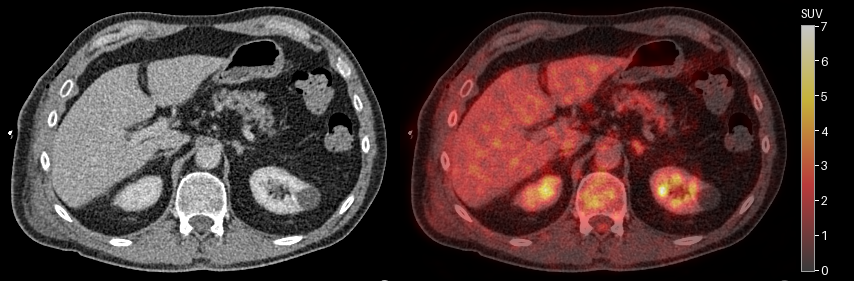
[18F]FDG PET/CT, transverse slice; left: CT; right: fused PET/CT.
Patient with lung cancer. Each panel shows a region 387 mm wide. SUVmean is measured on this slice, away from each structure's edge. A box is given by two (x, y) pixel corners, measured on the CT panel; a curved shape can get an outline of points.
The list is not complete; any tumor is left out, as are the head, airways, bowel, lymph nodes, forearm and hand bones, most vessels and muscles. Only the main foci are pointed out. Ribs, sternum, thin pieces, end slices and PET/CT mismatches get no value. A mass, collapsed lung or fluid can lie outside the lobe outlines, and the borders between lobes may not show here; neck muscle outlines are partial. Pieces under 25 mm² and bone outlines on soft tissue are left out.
The slice passes through the abdomen.
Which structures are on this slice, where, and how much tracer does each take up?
The left adrenal gland is at (232, 140)-(249, 153). The right adrenal gland is at (153, 150)-(175, 158). The left kidney is at (249, 167)-(317, 213), SUVmean about 2.6. Right kidney, (113, 176)-(162, 210), SUVmean about 3.5. The liver is at (52, 54)-(226, 207), SUVmean about 2.3. Pancreas (212, 90)-(274, 135): SUVmean about 1.8. Stomach (213, 39)-(283, 84): SUVmean about 0.8. The aorta is at (195, 145)-(220, 167), SUVmean about 1.7. Inferior vena cava, (159, 131)-(189, 149), SUVmean about 2.3. Portal and splenic vein (130, 119)-(168, 144) and (241, 125)-(254, 141): SUVmean about 1.9. Left deep back muscles (207, 231)-(272, 261): SUVmean about 0.9. Right deep back muscles (132, 233)-(195, 261): SUVmean about 0.8. Vertebra (176, 173)-(225, 235): SUVmean about 3.0. Right ribs at (61, 79)-(72, 95) and (49, 111)-(55, 126) and (41, 151)-(48, 167) and (55, 205)-(69, 220) and (110, 239)-(129, 244). Left ribs: (339, 62)-(351, 76) and (353, 94)-(362, 109) and (363, 136)-(368, 150) and (341, 196)-(352, 212) and (275, 236)-(302, 244).
On PET there is increased uptake at (258, 182)-(268, 196), (272, 176)-(279, 182) and (289, 187)-(293, 193), in or next to the left kidney (highest among them: peak SUV 6.9 in this picture). On PET there is increased uptake at (139, 180)-(152, 197), in or next to the right kidney (peak SUV 5.8 in this picture).